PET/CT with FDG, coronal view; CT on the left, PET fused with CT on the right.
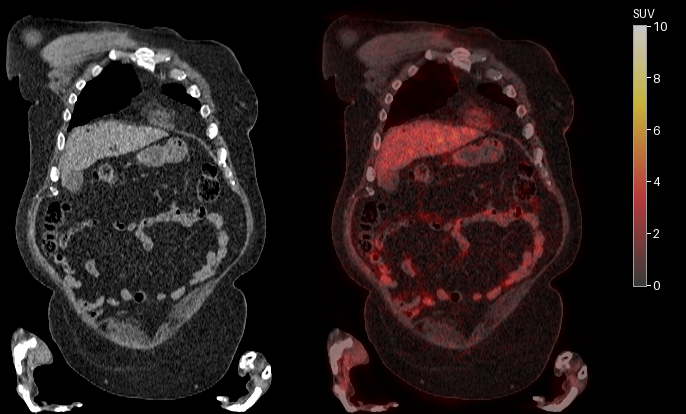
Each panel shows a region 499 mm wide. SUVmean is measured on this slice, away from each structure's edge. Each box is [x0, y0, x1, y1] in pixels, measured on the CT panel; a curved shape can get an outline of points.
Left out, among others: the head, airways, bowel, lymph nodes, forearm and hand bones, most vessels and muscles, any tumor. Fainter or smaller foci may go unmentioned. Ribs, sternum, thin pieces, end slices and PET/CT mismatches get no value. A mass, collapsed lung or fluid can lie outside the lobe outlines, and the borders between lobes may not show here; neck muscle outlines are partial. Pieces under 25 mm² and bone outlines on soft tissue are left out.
The plane lies in the front part of the trunk.
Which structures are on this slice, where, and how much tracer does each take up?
| Structure | Location | Uptake |
|---|---|---|
| gallbladder | [65, 170, 82, 190] | SUVmean about 1.4 |
| liver | [61, 122, 167, 183] | SUVmean about 3.0 |
| right middle lobe | [68, 94, 133, 130] | SUVmean about 0.5 |
| left upper lobe | [164, 86, 198, 110] | - |
| right upper lobe | [82, 64, 140, 95] | SUVmean about 0.5 |
| stomach | [136, 139, 187, 166] | SUVmean about 1.2 |
| sternum | [134, 47, 155, 70] | - |
| right ribs | [110, 51, 114, 59] and [93, 66, 102, 76] and [77, 81, 85, 89] and [69, 94, 76, 102] and [63, 111, 70, 121] and [58, 135, 64, 149] and [51, 167, 56, 181] and [54, 191, 57, 194] | - |
| left ribs | [182, 75, 184, 78] and [191, 86, 199, 96] and [200, 107, 208, 117] and [209, 124, 215, 138] | - |